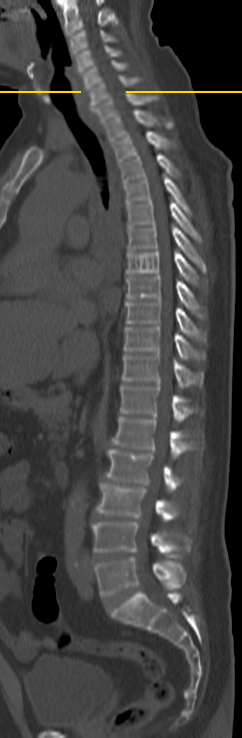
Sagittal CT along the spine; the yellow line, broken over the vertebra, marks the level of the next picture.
The slice is at C6.
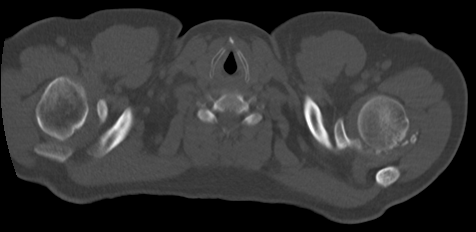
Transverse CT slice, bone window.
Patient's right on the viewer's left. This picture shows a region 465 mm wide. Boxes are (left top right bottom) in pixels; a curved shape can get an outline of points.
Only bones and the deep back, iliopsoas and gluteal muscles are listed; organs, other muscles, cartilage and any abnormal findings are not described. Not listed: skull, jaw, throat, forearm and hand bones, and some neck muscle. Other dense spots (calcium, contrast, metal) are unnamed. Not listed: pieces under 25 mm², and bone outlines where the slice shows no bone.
| Structure | Location |
|---|---|
| C6 | (208 93 256 112) and (243 113 260 124) and (198 116 216 123) and (197 102 205 107) and (257 105 263 109) |
| part of C7 | (198 108 216 118) and (244 113 256 120) |
| left clavicle | (303 94 333 150) |
| right clavicle | (94 108 133 155) |
| left humerus | (357 95 408 153) |
| right humerus | (36 76 88 141) |
| left scapula | (332 119 378 154) and (376 166 399 186) |
| right scapula | (36 142 72 161) and (97 99 107 123) |
| left paraspinal muscles (part) | (234 130 265 164) |
| right paraspinal muscles (part) | (186 125 217 158) |